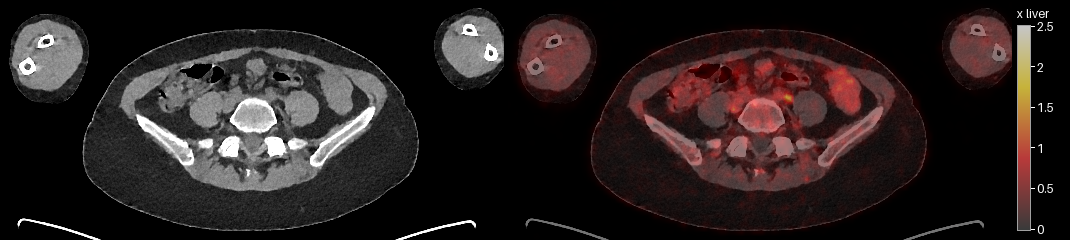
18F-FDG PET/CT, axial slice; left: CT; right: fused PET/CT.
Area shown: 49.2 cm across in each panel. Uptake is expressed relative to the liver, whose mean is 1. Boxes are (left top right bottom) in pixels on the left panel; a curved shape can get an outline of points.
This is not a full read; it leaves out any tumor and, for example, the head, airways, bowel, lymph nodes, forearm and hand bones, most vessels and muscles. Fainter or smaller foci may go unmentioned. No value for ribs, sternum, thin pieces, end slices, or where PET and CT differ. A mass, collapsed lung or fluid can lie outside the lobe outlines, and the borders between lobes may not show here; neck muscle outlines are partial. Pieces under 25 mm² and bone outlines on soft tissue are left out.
Lower abdomen, at the iliac crests.
Structures:
- Left iliac artery: (267 88 279 100)
- Right iliac artery: (230 87 240 97)
- Left iliac vein: (253 90 272 103)
- Right iliac vein: (223 96 235 112)
- Left deep back muscles: (260 156 308 189); mean uptake 0.3 times the liver's
- Right deep back muscles: (195 151 246 189); mean uptake 0.2 times the liver's
- Right gluteus medius: (152 138 168 150)
- Left psoas: (284 93 317 124); mean uptake 0.2 times the liver's
- Left iliopsoas: (332 124 343 129)
- Right psoas: (190 93 222 124); mean uptake 0.2 times the liver's
- Left ilium: outline 373,104 376,109 370,122 340,143 323,165 313,168 311,156 320,144 349,126; mean uptake 0.4 times the liver's
- Right ilium: outline 136,112 165,133 184,141 193,156 192,165 185,168 163,143 144,131 136,120; mean uptake 0.4 times the liver's
- Sacrum: (267 138 306 151) and (199 138 213 148) and (222 140 236 148)
- Vertebra: (230 100 276 132) and (224 146 236 155) and (268 149 281 155); mean uptake 0.5 times the liver's